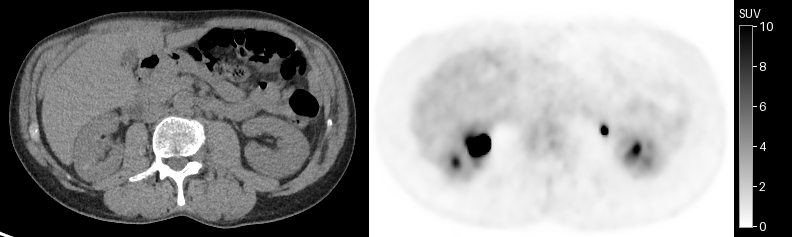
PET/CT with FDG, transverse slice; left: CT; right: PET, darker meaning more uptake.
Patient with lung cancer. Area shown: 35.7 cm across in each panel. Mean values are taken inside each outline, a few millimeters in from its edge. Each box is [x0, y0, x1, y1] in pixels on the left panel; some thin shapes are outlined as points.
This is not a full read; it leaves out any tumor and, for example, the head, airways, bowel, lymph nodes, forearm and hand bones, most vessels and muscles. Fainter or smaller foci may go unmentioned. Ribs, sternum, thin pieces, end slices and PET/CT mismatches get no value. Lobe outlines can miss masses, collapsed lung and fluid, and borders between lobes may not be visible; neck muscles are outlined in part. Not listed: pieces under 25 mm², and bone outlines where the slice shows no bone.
Abdominal level.
On this slice:
Gallbladder: [121, 50, 137, 67]
Left kidney: [243, 118, 308, 174]; SUVmean 2.9, above the liver
Right kidney: [73, 114, 122, 178]
Liver: outline 133,25 151,25 164,36 189,28 206,28 206,32 191,43 164,47 145,57 138,57 134,49 127,49 120,63 131,68 134,97 128,103 90,118 72,142 71,161 63,163 47,141 41,115 50,78 76,48 93,36 126,30; SUVmean 1.9
Pancreas: [143, 68, 180, 101]; SUVmean 1.4, below the liver
Stomach: [156, 48, 199, 70]; SUVmean 1.2, below the liver
Aorta: [172, 90, 192, 110]; SUVmean 1.8, similar to the liver
Inferior vena cava: [144, 105, 165, 121]; SUVmean 1.8, similar to the liver
Left deep back muscles: [186, 175, 252, 217]; SUVmean 0.7
Right deep back muscles: [107, 182, 175, 216]; SUVmean 0.6
Left psoas: [208, 122, 238, 165]; SUVmean 0.6
Right psoas: [124, 124, 147, 169]; SUVmean 0.5
Vertebra: outline 169,117 195,122 202,137 194,153 160,159 163,165 175,172 189,163 200,165 195,173 182,179 182,204 178,202 178,186 169,175 161,178 156,170 130,180 156,160 152,142 154,132; SUVmean 2.5
Increased uptake in or close to the left kidney lies at [230, 123, 239, 136], [255, 139, 282, 167] and [278, 143, 282, 149]; highest among them: peak above SUV 10, the top of the scale. Increased uptake in or close to the right kidney lies at [79, 151, 93, 172] and [92, 125, 122, 166]; brightest of these: peak above SUV 10, the top of the scale.